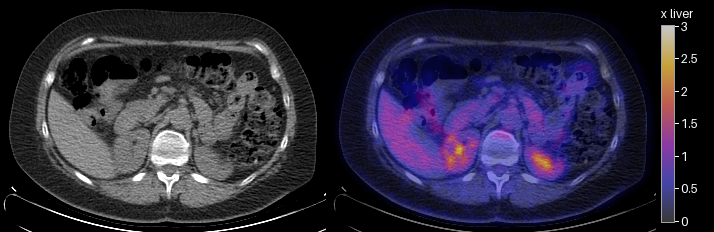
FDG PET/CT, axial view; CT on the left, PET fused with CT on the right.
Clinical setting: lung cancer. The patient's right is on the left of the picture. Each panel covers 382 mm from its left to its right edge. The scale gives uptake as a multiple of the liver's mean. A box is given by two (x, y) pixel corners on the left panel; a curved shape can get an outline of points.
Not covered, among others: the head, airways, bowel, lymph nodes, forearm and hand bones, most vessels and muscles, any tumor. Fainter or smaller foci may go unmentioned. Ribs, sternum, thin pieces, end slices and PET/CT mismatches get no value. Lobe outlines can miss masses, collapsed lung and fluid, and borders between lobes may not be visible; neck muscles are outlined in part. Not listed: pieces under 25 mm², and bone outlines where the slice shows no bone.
Abdominal level.
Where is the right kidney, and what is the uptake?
At (113, 129)-(150, 171); mean uptake 1.5 times the liver's.
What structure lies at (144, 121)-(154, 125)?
Inferior vena cava.
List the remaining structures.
Aorta: (168, 107)-(191, 128); mean uptake 0.7 times the liver's
Left deep back muscles: (173, 180)-(226, 205); mean uptake 0.4 times the liver's
Pancreas: (127, 99)-(157, 120); mean uptake 0.8 times the liver's
Right deep back muscles: (111, 180)-(164, 201); mean uptake 0.5 times the liver's
Left kidney: (194, 147)-(229, 174); mean uptake 1.5 times the liver's
Liver: (48, 91)-(116, 178); here 1.0 times the whole liver's mean
Left adrenal gland: (194, 130)-(199, 141)
Vertebrae (parts of two levels): (154, 130)-(187, 147) and (152, 156)-(187, 165) and (158, 173)-(178, 196)
Right ribs: (46, 74)-(52, 85) and (42, 122)-(47, 136) and (75, 171)-(90, 183) and (132, 174)-(141, 180)
Left ribs: (284, 95)-(288, 106) and (281, 136)-(287, 148) and (241, 174)-(255, 184) and (194, 175)-(208, 182)
Increased uptake in or close to the left kidney lies at (205, 156)-(219, 167); peak uptake 2.4 times the liver's mean. On PET there is increased uptake at (126, 145)-(132, 154), in or next to the right kidney (peak uptake 2.8 times the liver's mean).